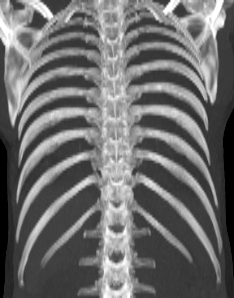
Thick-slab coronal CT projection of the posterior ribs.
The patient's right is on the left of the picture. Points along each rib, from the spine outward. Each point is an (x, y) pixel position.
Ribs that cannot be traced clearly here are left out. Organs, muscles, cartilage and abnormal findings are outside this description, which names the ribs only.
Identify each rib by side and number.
Right 1st rib: (80, 2)
Right 2nd rib: (81, 11)
Right 3rd rib: (81, 21)
Right 4th rib: (83, 36) (62, 38)
Right 5th rib: (84, 53) (63, 53) (42, 61)
Right 6th rib: (84, 72) (63, 72) (42, 79)
Right 7th rib: (84, 93) (63, 92) (43, 99)
Right 8th rib: (85, 113) (64, 113) (43, 121)
Right 9th rib: (86, 134) (65, 136) (44, 148)
Right 10th rib: (86, 155) (66, 163) (46, 178)
Right 11th rib: (87, 180) (67, 195) (46, 216)
Right 12th rib: (87, 214) (66, 235) (46, 256)
Left 1st rib: (161, 20)
Left 2nd rib: (138, 7) (160, 6) (182, 24)
Left 3rd rib: (139, 16)
Left 4th rib: (141, 30) (162, 31) (183, 40)
Left 5th rib: (142, 46) (162, 45) (184, 53)
Left 6th rib: (142, 68) (163, 64) (184, 70)
Left 7th rib: (142, 88) (163, 87) (184, 95)
Left 8th rib: (143, 110) (164, 111) (185, 121)
Left 9th rib: (144, 133) (165, 137) (186, 150)
Left 10th rib: (145, 154) (166, 163) (187, 178)
Left 11th rib: (146, 181) (167, 196) (187, 215)
Left 12th rib: (146, 214) (166, 233) (187, 254)